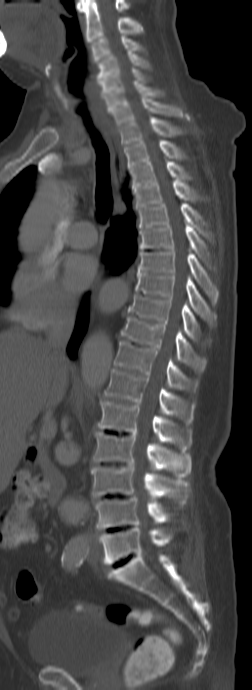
Sagittal CT following the curve of the spine, bone window.
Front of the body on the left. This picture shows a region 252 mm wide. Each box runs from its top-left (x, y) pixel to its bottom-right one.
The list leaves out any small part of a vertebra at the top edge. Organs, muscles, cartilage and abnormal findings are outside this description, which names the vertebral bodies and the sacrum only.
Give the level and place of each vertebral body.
Vertebral bodies, top to bottom:
- C2: (84, 0) to (103, 41) (cut by the top edge)
- C3: (92, 40) to (107, 58)
- C4: (101, 57) to (116, 74)
- C5: (98, 73) to (120, 89)
- C6: (105, 90) to (124, 107)
- C7: (112, 106) to (131, 122)
- T1: (120, 123) to (141, 143)
- T2: (126, 144) to (146, 164)
- T3: (132, 165) to (154, 185)
- T4: (136, 185) to (160, 206)
- T5: (140, 207) to (167, 227)
- T6: (142, 228) to (172, 248)
- T7: (142, 252) to (174, 272)
- T8: (137, 275) to (174, 296)
- T9: (132, 297) to (171, 320)
- T10: (125, 318) to (164, 346)
- T11: (116, 342) to (154, 372)
- T12: (106, 372) to (146, 401)
- L1: (101, 403) to (138, 431)
- L2: (95, 434) to (131, 461)
- L3: (93, 468) to (132, 494)
- L4: (97, 498) to (138, 526)
- L5: (103, 528) to (139, 561)
- Sacrum and coccyx: (108, 552) to (211, 680)